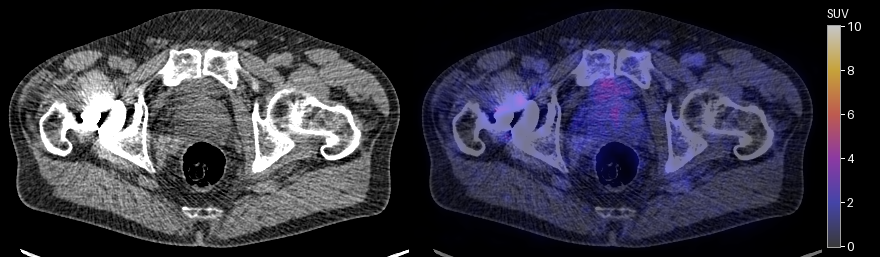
[18F]FDG PET/CT, transverse slice; CT on the left, PET fused with CT on the right.
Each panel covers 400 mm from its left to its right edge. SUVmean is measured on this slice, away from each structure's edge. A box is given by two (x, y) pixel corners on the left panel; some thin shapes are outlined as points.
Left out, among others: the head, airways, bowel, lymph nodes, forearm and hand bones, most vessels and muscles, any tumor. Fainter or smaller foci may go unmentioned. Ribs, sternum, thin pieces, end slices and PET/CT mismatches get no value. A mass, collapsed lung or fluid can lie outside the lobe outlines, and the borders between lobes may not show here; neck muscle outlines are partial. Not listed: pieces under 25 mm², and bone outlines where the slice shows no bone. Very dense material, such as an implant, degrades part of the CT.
Pelvis.
Structures:
- Bladder: (168, 78)-(221, 128); SUV up to 3.8 here
- Left femoral artery: (280, 53)-(293, 64)
- Right femoral artery: (109, 56)-(120, 67)
- Left femoral vein: (268, 54)-(280, 66)
- Right femoral vein: (121, 59)-(134, 70)
- Left gluteus maximus: (224, 161)-(367, 234); mean SUV 0.6
- Right gluteus maximus: (41, 159)-(179, 232); mean SUV 0.6
- Left iliopsoas muscle: (292, 65)-(328, 98); mean SUV 0.8
- Right iliopsoas muscle: (84, 71)-(102, 84)
- Left acetabulum and ischium: (252, 104)-(293, 172); mean SUV 1.1
- Left pubis: (203, 50)-(239, 87); mean SUV 1.5
- Right pelvic bone: (100, 88)-(153, 170); mean SUV 1.0
- Right pubis: (160, 48)-(200, 86); mean SUV 1.7
- Coccyx or lowest sacrum: (189, 207)-(217, 217)
- Left femur: (266, 88)-(359, 159); mean SUV 0.5
- Right femur: (40, 102)-(111, 154); mean SUV 0.6